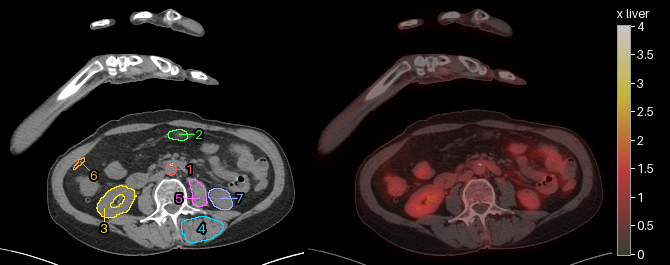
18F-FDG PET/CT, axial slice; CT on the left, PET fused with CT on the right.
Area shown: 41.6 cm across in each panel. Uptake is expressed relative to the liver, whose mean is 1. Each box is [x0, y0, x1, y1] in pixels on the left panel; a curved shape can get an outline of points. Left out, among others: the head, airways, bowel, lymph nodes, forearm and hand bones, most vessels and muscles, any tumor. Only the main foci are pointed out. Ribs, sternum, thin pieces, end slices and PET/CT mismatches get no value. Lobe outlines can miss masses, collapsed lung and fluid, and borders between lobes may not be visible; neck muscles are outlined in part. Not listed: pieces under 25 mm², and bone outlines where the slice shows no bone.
Abdomen.
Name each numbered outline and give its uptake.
1: aorta, mean uptake 0.8 times the liver's
2: stomach
3: right kidney, mean uptake 1.2 times the liver's
4: left deep back muscles, mean uptake 0.2 times the liver's
5: left psoas, mean uptake 0.2 times the liver's
6: liver
7: left kidney, mean uptake 1.0 times the liver's
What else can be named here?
Gallbladder: [94, 152, 100, 160]
Pancreas: [148, 167, 152, 172]
Inferior vena cava: [151, 172, 163, 180]
Right deep back muscles: [128, 223, 174, 246]; mean uptake 0.2 times the liver's
Right psoas: [139, 186, 152, 212]; mean uptake 0.2 times the liver's
Vertebra: outline 164,179 178,180 185,188 187,205 205,212 199,210 191,213 180,212 175,217 176,223 169,215 165,215 160,223 154,219 141,221 156,210 155,190; mean uptake 0.5 times the liver's